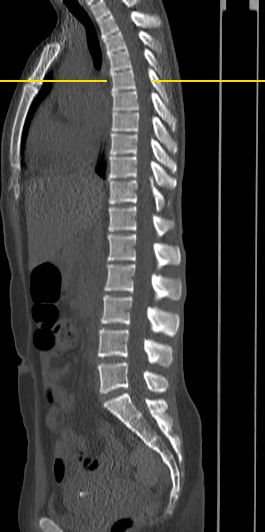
Sagittal CT along the spine; the yellow line, broken over the vertebra, marks the level of the next picture.
The line crosses the T6 vertebral body.
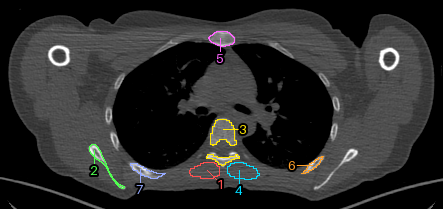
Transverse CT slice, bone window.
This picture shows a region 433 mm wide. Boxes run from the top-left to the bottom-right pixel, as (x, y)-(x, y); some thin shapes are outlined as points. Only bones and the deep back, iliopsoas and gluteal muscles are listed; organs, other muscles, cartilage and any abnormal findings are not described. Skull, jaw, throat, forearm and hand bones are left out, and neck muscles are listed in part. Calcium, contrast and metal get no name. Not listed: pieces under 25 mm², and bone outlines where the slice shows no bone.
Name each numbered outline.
1: right paraspinal muscles
2: right scapula
3: T6
4: left paraspinal muscles
5: sternum
6: left rib 6
7: right rib 6
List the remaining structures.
Left rib 2: (270, 43)-(293, 58)
Left rib 3: (318, 73)-(330, 85)
Left rib 4: (332, 97)-(339, 110)
Left rib 5: (331, 123)-(336, 141)
Right rib 2: (154, 40)-(176, 55)
Right rib 3: (115, 74)-(123, 88)
Right rib 4: (106, 108)-(111, 124)
Right rib 5: (110, 133)-(119, 150)
Left humerus: (378, 47)-(399, 70)
Right humerus: (47, 44)-(70, 66)
Left scapula: (315, 148)-(357, 188)